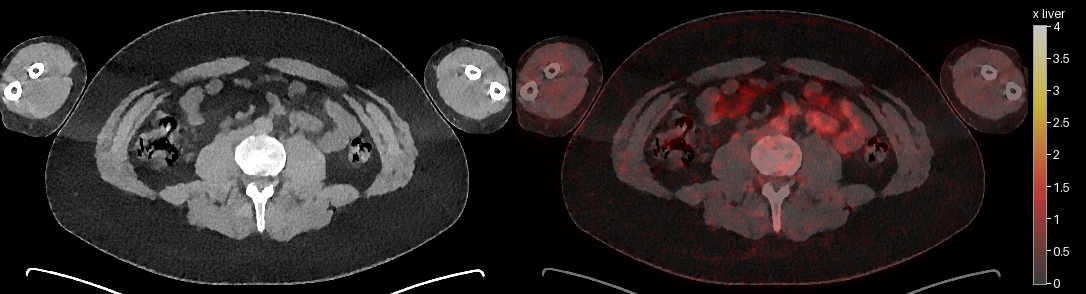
[18F]FDG PET/CT, axial slice; left: CT; right: fused PET/CT.
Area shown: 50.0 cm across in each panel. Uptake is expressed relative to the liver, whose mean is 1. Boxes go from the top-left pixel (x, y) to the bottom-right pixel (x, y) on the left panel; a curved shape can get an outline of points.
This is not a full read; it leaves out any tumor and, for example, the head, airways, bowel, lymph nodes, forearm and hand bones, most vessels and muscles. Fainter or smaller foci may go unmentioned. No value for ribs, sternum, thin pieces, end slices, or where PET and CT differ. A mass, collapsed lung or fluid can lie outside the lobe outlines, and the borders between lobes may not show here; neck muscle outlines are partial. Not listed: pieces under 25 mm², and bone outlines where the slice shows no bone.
Abdominal level.
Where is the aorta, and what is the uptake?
At (255, 117) to (272, 131); mean uptake 1.1 times the liver's.
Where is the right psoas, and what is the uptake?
At (195, 139) to (234, 183); mean uptake 0.3 times the liver's.
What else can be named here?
Vertebra: (235, 135) to (286, 176) and (245, 186) to (274, 231); mean uptake 0.6 times the liver's
Left deep back muscles: (268, 195) to (328, 237); mean uptake 0.2 times the liver's
Left psoas: (286, 138) to (322, 183); mean uptake 0.2 times the liver's
Right deep back muscles: (191, 195) to (253, 235); mean uptake 0.3 times the liver's